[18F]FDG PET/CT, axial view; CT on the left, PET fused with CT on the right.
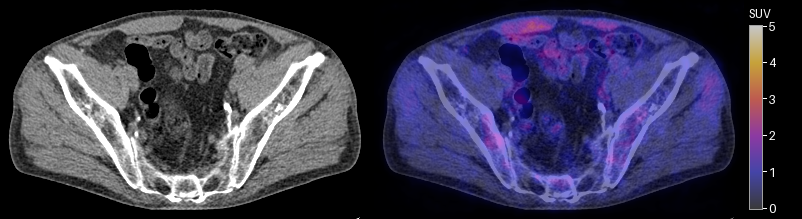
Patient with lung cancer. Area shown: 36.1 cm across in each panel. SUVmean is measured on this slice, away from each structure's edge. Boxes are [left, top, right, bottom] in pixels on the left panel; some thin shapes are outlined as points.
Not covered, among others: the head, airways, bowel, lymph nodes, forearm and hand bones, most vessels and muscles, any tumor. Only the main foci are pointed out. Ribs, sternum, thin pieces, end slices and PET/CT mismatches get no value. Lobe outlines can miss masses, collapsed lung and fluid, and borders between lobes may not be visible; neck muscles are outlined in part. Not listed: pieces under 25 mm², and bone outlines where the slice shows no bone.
The slice passes through the pelvis.
The left iliac artery is at [236, 59, 245, 66]. The right iliac artery is at [123, 65, 131, 73]. Left iliac vein: [229, 74, 235, 92]. Right iliac vein: [128, 73, 138, 90]. The left gluteus maximus is at outline 326,145 338,148 338,156 330,163 288,173 255,192 243,193 246,185 276,157, SUVmean 0.6. Right gluteus maximus, outline 31,145 65,148 88,157 118,174 135,193 126,195 82,176 40,166 29,156 28,147, SUVmean 0.6. The left gluteus medius is at [269, 77, 347, 152], SUVmean 0.8. The right gluteus medius is at outline 26,79 34,79 45,106 86,142 98,148 96,152 70,144 42,144 29,140 23,126 22,87, SUVmean 0.8. The left gluteus minimus is at outline 322,65 332,68 335,76 321,98 298,118 277,129 280,119 305,95 314,73, SUVmean 0.7. Right gluteus minimus, outline 40,68 51,74 62,96 90,128 90,135 65,120 49,103 37,78, SUVmean 0.7. Left iliopsoas, [234, 45, 308, 106], SUVmean 0.8. Right iliopsoas, [57, 48, 125, 104], SUVmean 0.7. Left ilium outline 316,53 324,56 322,63 308,77 295,106 268,134 244,183 236,186 232,178 234,151 239,127 246,114 276,89 289,65: SUVmean 1.1. Right ilium outline 46,56 78,68 88,86 115,108 136,164 136,173 130,181 122,175 94,130 69,104 59,77 45,61: SUVmean 1.0. Sacrum outline 232,128 238,128 235,150 230,151 230,156 233,156 231,178 235,186 228,192 211,193 199,203 185,198 171,201 165,196 171,192 171,187 164,178 156,175 149,176 148,180 161,193 140,189 131,139 141,150 145,163 159,173 168,176 193,174 201,179 219,167 225,156 219,142: SUVmean 0.9.